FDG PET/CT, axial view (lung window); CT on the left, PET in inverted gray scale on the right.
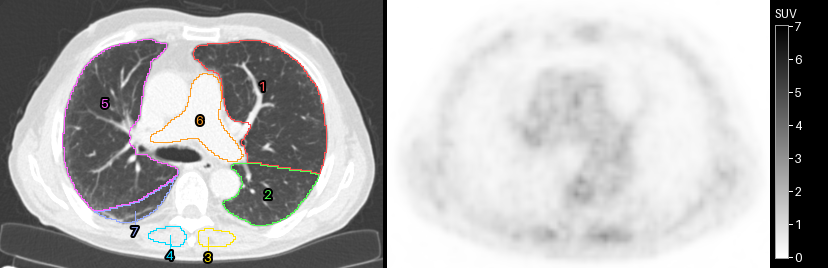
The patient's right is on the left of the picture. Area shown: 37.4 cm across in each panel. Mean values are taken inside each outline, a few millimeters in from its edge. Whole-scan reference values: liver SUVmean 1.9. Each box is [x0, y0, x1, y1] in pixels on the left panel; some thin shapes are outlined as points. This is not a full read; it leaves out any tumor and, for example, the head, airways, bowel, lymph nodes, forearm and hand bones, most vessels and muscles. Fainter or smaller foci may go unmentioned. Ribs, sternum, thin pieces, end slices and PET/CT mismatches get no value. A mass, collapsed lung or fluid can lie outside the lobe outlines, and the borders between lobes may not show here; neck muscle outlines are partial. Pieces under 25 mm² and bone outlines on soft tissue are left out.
Thoracic level.
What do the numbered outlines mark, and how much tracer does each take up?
1: left upper lobe, SUVmean about 0.3, well below the liver
2: left lower lobe, SUVmean about 0.5, well below the liver
3: left deep back muscles
4: right deep back muscles, SUVmean about 1.5
5: right upper lobe, SUVmean about 0.4, well below the liver
6: pulmonary artery, SUVmean about 1.4, below the liver
7: right lower lobe
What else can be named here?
Aorta: [147, 73, 186, 115] and [210, 168, 238, 198]; SUVmean about 1.3, below the liver
Left scapula: outline 349,164 352,164 353,173 348,185 342,188 326,207 307,215 310,210 321,206 337,192
Right scapula: outline 30,157 35,160 43,182 67,207 55,201 43,185 33,177 29,162
Sternum: [184, 27, 218, 40]
Vertebrae (parts of two levels): [176, 173, 207, 213] and [170, 217, 212, 232] and [188, 236, 193, 244]; SUVmean about 1.9
Right ribs: [93, 36, 122, 55] and [53, 113, 61, 161] and outline 65,186 86,205 90,211 90,219 98,227 94,227 77,213 65,192
Left ribs: outline 284,46 294,49 317,69 326,90 326,101 322,98 319,86 304,65 287,52 and [318, 156, 332, 195] and outline 299,213 304,213 286,232 278,236 265,235 270,232 274,225
A focus of increased uptake lies in the left deep back muscles, at [213, 234, 221, 239]; peak SUV 2.9 in this picture.